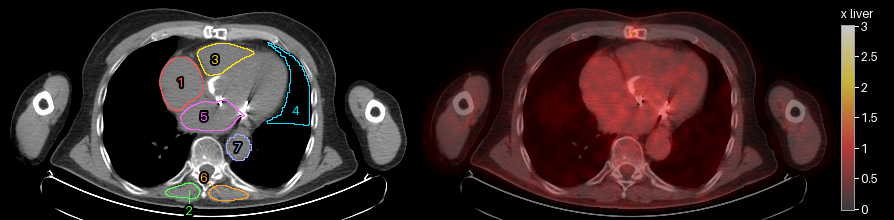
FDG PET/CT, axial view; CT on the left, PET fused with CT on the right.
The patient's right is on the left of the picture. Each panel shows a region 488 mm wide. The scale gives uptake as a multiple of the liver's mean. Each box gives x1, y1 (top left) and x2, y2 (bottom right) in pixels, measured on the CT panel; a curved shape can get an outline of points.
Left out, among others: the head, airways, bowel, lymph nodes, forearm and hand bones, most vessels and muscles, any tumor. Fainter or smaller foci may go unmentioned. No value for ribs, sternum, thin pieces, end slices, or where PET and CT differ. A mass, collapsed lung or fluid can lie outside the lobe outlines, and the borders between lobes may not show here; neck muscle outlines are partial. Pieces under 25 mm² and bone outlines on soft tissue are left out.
The slice passes through the chest.
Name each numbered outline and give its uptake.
1: right atrium, mean uptake 0.8 times the liver's
2: right deep back muscles, mean uptake 0.4 times the liver's
3: right ventricle, mean uptake 0.7 times the liver's
4: left upper lobe, mean uptake 0.3 times the liver's
5: left atrium, mean uptake 0.9 times the liver's
6: left deep back muscles, mean uptake 0.4 times the liver's
7: aorta, mean uptake 0.8 times the liver's
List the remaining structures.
Left lower lobe: x1=231 y1=122 x2=309 y2=187; mean uptake 0.3 times the liver's
Right lower lobe: x1=104 y1=112 x2=194 y2=186; mean uptake 0.3 times the liver's
Right middle lobe: x1=104 y1=37 x2=176 y2=132; mean uptake 0.3 times the liver's
Myocardium: outline 263,53 280,61 285,71 285,84 276,106 266,115 250,119 247,116 262,107 273,92 273,67 265,60 257,60 233,78 224,79 221,75 241,60; mean uptake 0.6 times the liver's
Left ventricle: x1=216 y1=61 x2=274 y2=114; mean uptake 0.8 times the liver's
Left humerus: x1=365 y1=99 x2=384 y2=122; mean uptake 0.2 times the liver's
Right humerus: x1=33 y1=90 x2=52 y2=114; mean uptake 0.3 times the liver's
Sternum: x1=203 y1=26 x2=227 y2=38
Vertebrae (parts of two levels): x1=191 y1=137 x2=223 y2=178 and x1=195 y1=178 x2=215 y2=190; mean uptake 0.7 times the liver's
Right ribs: x1=144 y1=36 x2=153 y2=42 and x1=110 y1=58 x2=122 y2=73 and x1=98 y1=88 x2=106 y2=104 and x1=97 y1=117 x2=102 y2=134 and x1=101 y1=148 x2=110 y2=169 and x1=166 y1=161 x2=190 y2=184 and x1=125 y1=183 x2=146 y2=193
Left ribs: x1=275 y1=39 x2=285 y2=49 and x1=303 y1=64 x2=311 y2=78 and x1=311 y1=91 x2=316 y2=105 and x1=311 y1=113 x2=316 y2=128 and x1=305 y1=138 x2=313 y2=156 and outline 225,163 239,179 252,186 254,191 234,184 230,177 223,171 and x1=279 y1=169 x2=302 y2=193